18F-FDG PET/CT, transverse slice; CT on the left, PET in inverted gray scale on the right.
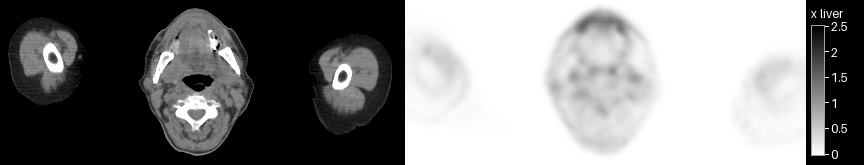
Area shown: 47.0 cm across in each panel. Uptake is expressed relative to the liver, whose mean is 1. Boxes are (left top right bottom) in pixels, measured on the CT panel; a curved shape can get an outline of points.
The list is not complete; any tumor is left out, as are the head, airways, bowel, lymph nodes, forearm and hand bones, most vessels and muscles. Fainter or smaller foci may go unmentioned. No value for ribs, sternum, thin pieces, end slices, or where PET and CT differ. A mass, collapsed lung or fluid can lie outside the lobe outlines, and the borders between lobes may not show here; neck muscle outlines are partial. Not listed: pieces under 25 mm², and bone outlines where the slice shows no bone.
Level of the upper cervical spine.
| Structure | Location | Uptake |
|---|---|---|
| left humerus | (333 64 351 88) | about 0.1 x liver |
| right humerus | (43 43 62 71) | about 0.2 x liver |
| cervical vertebra | (174 96 219 130) | - |
A focus of increased uptake lies at the level of the upper neck, over 4 cm in front of the spine, at (174 18 188 28); up to 1.6 x liver.